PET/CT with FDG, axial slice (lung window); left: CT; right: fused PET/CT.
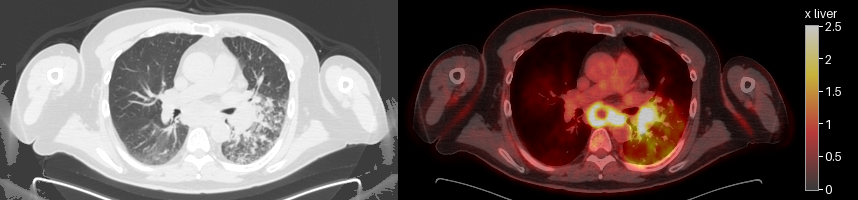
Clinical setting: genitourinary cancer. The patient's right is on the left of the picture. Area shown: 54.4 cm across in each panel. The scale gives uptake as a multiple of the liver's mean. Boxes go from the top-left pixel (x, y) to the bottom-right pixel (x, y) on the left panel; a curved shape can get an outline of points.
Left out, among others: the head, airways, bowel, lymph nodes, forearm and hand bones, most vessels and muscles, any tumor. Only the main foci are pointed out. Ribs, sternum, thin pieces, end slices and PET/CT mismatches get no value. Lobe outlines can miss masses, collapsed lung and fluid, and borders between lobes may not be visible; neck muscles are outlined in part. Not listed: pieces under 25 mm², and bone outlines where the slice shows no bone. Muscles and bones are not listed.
The slice passes through the chest.
The lower lobe of the left lung is at outline (260, 127) (269, 129) (277, 136) (265, 153) (248, 162) (236, 162) (226, 158) (221, 147) (224, 141) (229, 147) (226, 149) (227, 155) (239, 144) (248, 151) (243, 156) (238, 154) (237, 159) (241, 162) (251, 159) (251, 152) (258, 147) (255, 143) (251, 146) (252, 138) (263, 137) (254, 132) (257, 133). Lower lobe of the right lung, (117, 114) to (187, 165), about 0.4 x liver. The middle lobe of the right lung is at (109, 45) to (175, 124), about 0.3 x liver. Upper lobe of the left lung, (222, 37) to (288, 135), about 0.3 x liver. The upper lobe of the right lung is at (135, 34) to (200, 71) and (114, 125) to (124, 132), about 0.1 x liver. Left atrium: (193, 105) to (204, 120). Aorta (182, 53) to (211, 81) and (210, 122) to (228, 142): about 0.9 x liver. Pulmonary artery outline (219, 55) (225, 55) (234, 61) (233, 73) (224, 87) (167, 109) (167, 102) (177, 94) (213, 75) (215, 61): about 0.9 x liver.
An area of increased uptake lies in the chest, left of the midline, next to the lower lobe of the left lung and a left rib, covering (225, 99) to (267, 164); peak above the display maximum of 2.5 x liver. There is a focus of increased uptake in the chest, left of the midline, next to the aorta (peak above the display maximum of 2.5 x liver), at (205, 109) to (226, 125). There is a focus of increased uptake in the chest, right of the midline (up to 1.7 x liver), at (184, 108) to (186, 119). A focus of increased uptake lies at the edge of the lower lobe of the left lung, at (259, 146) to (270, 157); up to 1.7 x liver. A focus of increased uptake lies at the edge of the lower lobe of the left lung, at (250, 158) to (256, 162); up to 1.5 x liver.